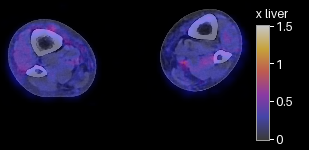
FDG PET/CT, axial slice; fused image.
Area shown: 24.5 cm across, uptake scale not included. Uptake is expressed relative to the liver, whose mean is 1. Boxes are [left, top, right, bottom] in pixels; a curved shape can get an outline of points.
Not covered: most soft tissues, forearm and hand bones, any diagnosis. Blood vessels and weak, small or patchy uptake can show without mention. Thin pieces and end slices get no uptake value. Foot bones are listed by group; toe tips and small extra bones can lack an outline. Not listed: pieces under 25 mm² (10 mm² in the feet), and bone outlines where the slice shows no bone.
The slice passes through the lower legs.
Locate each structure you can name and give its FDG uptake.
| Structure | Location | Uptake |
|---|---|---|
| left fibula | [214, 49, 230, 62] | - |
| right fibula | [27, 64, 46, 77] | - |
| left tibia | [188, 12, 218, 39] | mean uptake 0.2 times the liver's |
| right tibia | [30, 28, 61, 54] | mean uptake 0.1 times the liver's |